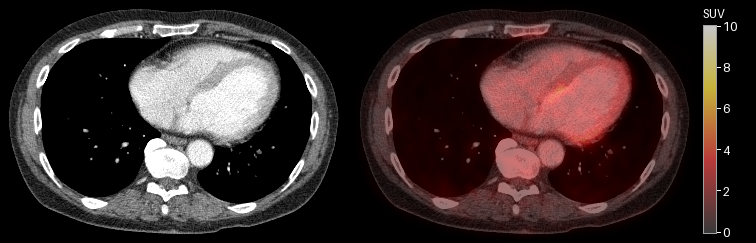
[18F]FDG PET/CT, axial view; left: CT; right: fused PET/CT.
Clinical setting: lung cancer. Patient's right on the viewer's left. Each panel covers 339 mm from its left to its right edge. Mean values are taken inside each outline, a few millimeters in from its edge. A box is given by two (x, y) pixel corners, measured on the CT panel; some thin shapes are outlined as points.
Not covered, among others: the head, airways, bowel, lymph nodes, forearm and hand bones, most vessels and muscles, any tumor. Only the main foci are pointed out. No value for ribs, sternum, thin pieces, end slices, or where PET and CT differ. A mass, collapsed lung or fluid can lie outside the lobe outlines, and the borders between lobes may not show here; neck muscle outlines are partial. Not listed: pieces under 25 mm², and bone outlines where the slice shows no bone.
Chest.
The lower lobe of the left lung is at (198, 130)-(305, 202), mean SUV 0.9. Lower lobe of the right lung, (41, 98)-(159, 195), mean SUV 0.7. Middle lobe of the right lung (41, 38)-(168, 105): mean SUV 0.5. The upper lobe of the left lung is at (263, 44)-(310, 140), mean SUV 0.4. Heart muscle, outline (252, 56) (268, 59) (276, 66) (280, 75) (279, 97) (268, 117) (250, 134) (236, 140) (215, 137) (212, 130) (239, 129) (258, 114) (271, 94) (271, 72) (262, 65) (247, 66) (222, 88) (195, 98) (193, 105) (189, 93) (220, 70), mean SUV 3.1. The left atrium is at (177, 107)-(210, 129). Right atrium (131, 64)-(185, 125): mean SUV 2.3. The left ventricle is at (194, 66)-(271, 131), mean SUV 2.5. The right ventricle is at (164, 44)-(254, 94), mean SUV 2.1. Aorta, (187, 139)-(213, 166), mean SUV 2.1. IVC at (161, 118)-(171, 126). The left paraspinal muscles are at (171, 196)-(220, 218), mean SUV 0.9. The right paraspinal muscles are at (115, 193)-(160, 217), mean SUV 0.9. Sternum: (155, 24)-(198, 36). The vertebrae (parts of two levels) are at (146, 150)-(187, 178) and (147, 186)-(186, 200) and (162, 206)-(166, 212). Right ribs at (60, 39)-(79, 52) and (37, 66)-(48, 86) and (35, 107)-(40, 134) and (40, 153)-(60, 186) and (83, 198)-(106, 208). Left ribs: (272, 41)-(290, 52) and (304, 75)-(316, 95) and (311, 112)-(317, 138) and (281, 159)-(303, 191) and (227, 203)-(254, 212).